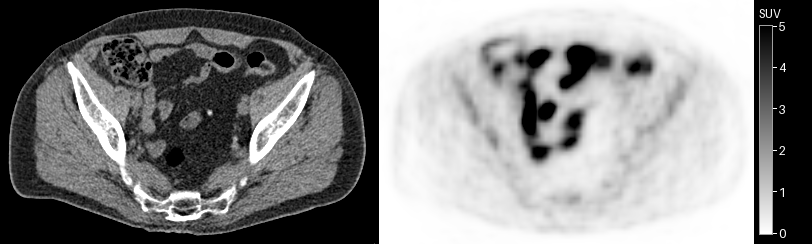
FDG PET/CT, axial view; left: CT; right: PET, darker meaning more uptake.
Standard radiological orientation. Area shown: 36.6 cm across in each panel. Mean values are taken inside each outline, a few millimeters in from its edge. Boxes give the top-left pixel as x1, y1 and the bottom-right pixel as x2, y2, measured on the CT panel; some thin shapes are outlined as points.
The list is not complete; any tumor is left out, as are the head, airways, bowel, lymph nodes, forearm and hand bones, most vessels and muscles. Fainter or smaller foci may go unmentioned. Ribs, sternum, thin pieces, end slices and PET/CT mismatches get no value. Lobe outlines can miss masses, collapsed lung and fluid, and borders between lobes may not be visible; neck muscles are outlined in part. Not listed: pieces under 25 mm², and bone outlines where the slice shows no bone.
Pelvic level.
| Structure | Location | Uptake |
|---|---|---|
| left external iliac artery | x1=242 y1=94 x2=247 y2=99 | - |
| right external iliac artery | x1=132 y1=91 x2=140 y2=95 | - |
| left external iliac vein | x1=238 y1=100 x2=247 y2=113 | - |
| right external iliac vein | x1=132 y1=96 x2=141 y2=109 | - |
| left gluteus maximus | outline 329,154 335,157 335,170 323,186 278,199 243,216 233,215 230,210 233,203 265,180 | SUVmean 0.5 |
| right gluteus maximus | outline 38,143 114,183 137,202 140,215 125,215 100,199 45,178 36,158 | SUVmean 0.4 |
| left gluteus medius | outline 329,83 337,88 338,94 340,129 334,144 311,158 272,169 268,165 312,118 | SUVmean 0.6 |
| right gluteus medius | x1=38 y1=79 x2=103 y2=166 | SUVmean 0.6 |
| left gluteus minimus | outline 319,79 328,82 328,87 317,109 297,133 282,141 282,134 309,104 310,88 | SUVmean 0.7 |
| right gluteus minimus | outline 59,73 66,74 69,79 78,109 94,131 97,144 82,133 65,107 56,78 | SUVmean 0.8 |
| left iliopsoas | x1=247 y1=66 x2=306 y2=118 | SUVmean 0.9 |
| right iliopsoas | x1=78 y1=63 x2=129 y2=116 | SUVmean 0.9 |
| left ilium | outline 309,73 313,73 313,81 301,114 267,154 252,163 249,145 257,125 | SUVmean 1.4 |
| right ilium | outline 68,62 83,76 96,100 121,127 124,139 122,166 105,152 96,133 80,114 and x1=120 y1=168 x2=130 y2=184 | SUVmean 1.6 |
| sacrum | x1=134 y1=187 x2=235 y2=221 | SUVmean 1.0 |
Further areas of uptake in the abdomen or pelvis: x1=181 y1=45 x2=229 y2=88, x1=141 y1=79 x2=176 y2=137, x1=138 y1=49 x2=170 y2=69, x1=188 y1=113 x2=201 y2=130, x1=153 y1=146 x2=169 y2=158 and x1=249 y1=61 x2=270 y2=72; brightest of these: peak above SUV 5, the top of the scale.